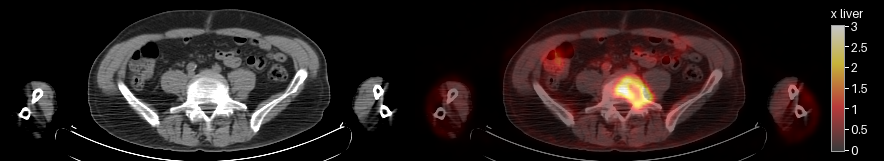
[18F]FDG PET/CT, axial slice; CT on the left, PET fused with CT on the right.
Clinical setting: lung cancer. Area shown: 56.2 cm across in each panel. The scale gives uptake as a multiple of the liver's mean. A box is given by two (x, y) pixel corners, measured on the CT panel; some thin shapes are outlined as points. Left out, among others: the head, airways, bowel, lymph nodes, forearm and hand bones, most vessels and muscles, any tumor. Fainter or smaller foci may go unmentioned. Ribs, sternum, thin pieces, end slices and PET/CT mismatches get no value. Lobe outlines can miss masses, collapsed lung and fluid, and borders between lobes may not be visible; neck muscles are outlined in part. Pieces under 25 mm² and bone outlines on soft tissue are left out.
Lower abdomen, at the iliac crests.
Left common iliac artery at (213, 64)-(220, 71). Right common iliac artery: (187, 62)-(196, 71). Left common iliac vein: (202, 69)-(214, 73). Right common iliac vein at (187, 72)-(193, 78). Left deep back muscles, (212, 120)-(250, 144), mean uptake 0.3 times the liver's. Right deep back muscles, (159, 116)-(202, 144), mean uptake 0.3 times the liver's. Left gluteus medius: outline (293, 94) (296, 94) (296, 96) (286, 109) (273, 118) (265, 120) (277, 105). Left psoas (229, 70)-(253, 97): mean uptake 0.2 times the liver's. The right psoas is at (162, 71)-(186, 95), mean uptake 0.3 times the liver's. Left ilium outline (300, 70) (305, 71) (302, 82) (294, 92) (264, 115) (255, 131) (251, 127) (254, 113) (284, 94): mean uptake 0.5 times the liver's. The right ilium is at outline (121, 83) (139, 102) (156, 115) (157, 124) (152, 125) (128, 102) (119, 88), mean uptake 0.2 times the liver's. The vertebra is at (170, 82)-(245, 121), mean uptake 0.4 times the liver's away from the foci.
Focal uptake at the edge of the spine, at (202, 78)-(218, 98): peak above 3 times the liver's mean, the top of the scale. Focal uptake at the edge of the spine, at (219, 82)-(236, 105): peak uptake 2.8 times the liver's mean. At the edge of a vertebra, degenerative change or muscle can take up FDG; infection, inflammation or a tumor can look the same.